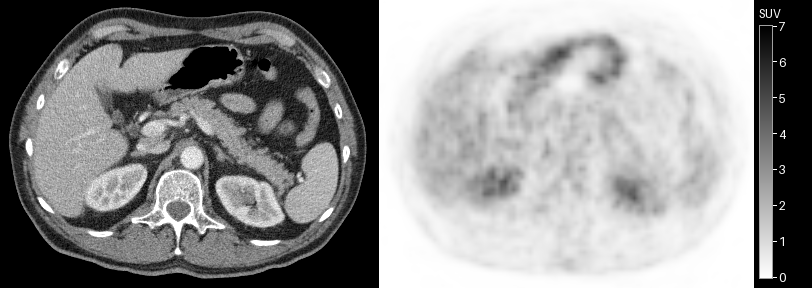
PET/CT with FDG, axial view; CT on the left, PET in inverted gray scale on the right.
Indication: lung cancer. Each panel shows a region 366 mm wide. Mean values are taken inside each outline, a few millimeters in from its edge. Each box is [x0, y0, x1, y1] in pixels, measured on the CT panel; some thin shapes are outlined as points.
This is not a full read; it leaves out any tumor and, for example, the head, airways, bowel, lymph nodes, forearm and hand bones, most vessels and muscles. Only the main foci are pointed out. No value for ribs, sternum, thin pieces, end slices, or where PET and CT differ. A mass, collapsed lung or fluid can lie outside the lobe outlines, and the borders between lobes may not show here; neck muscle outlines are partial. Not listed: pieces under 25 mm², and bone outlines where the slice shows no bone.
The slice passes through the abdomen.
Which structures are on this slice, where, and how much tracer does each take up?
Left adrenal gland: [215, 146, 232, 162]. The right adrenal gland is at [130, 151, 146, 156]. The gallbladder is at [99, 91, 107, 101]. Left kidney, [215, 176, 283, 227], SUVmean 2.2. The right kidney is at [85, 165, 146, 210], SUVmean 3.1. Liver [33, 43, 192, 218]: SUVmean 1.9. Pancreas, outline 184,97 198,97 214,103 215,109 243,128 241,138 253,151 264,149 270,159 283,165 292,176 291,182 279,191 260,171 239,162 229,153 209,122 189,113 172,115 170,106, SUVmean 1.5. Spleen, [284, 142, 337, 222], SUVmean 1.5. Stomach [155, 45, 246, 101]: SUVmean 1.6; in or next to it: peak SUV 5.2 in this picture. Aorta [181, 146, 203, 168]: SUVmean 1.8. Inferior vena cava [136, 139, 169, 153]: SUVmean 1.4. The portal and splenic vein is at [141, 120, 163, 136] and [196, 117, 214, 136], SUVmean 1.7. Left deep back muscles, [184, 231, 257, 264], SUVmean 0.7. The right deep back muscles are at [96, 228, 172, 258], SUVmean 0.6. The vertebra is at outline 172,171 188,171 197,177 204,215 223,227 207,227 199,233 192,222 184,221 178,236 171,221 162,222 155,228 146,222 132,221 152,212 159,180, SUVmean 1.3. The right ribs are at [55, 62, 66, 78] and [38, 96, 43, 108] and [27, 139, 31, 155] and [39, 199, 54, 213] and [90, 231, 112, 236]. Left ribs at [319, 71, 329, 87] and [335, 105, 341, 118] and [344, 146, 348, 162] and [319, 208, 332, 221] and [250, 240, 277, 244].
Increased uptake in or close to the left kidney lies at [249, 188, 257, 199]; peak SUV 4.6 in this picture. Increased uptake in or close to the right kidney lies at [121, 178, 128, 190]; peak SUV 4.9 in this picture.